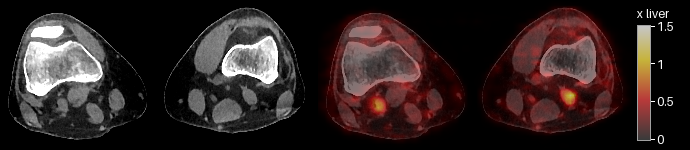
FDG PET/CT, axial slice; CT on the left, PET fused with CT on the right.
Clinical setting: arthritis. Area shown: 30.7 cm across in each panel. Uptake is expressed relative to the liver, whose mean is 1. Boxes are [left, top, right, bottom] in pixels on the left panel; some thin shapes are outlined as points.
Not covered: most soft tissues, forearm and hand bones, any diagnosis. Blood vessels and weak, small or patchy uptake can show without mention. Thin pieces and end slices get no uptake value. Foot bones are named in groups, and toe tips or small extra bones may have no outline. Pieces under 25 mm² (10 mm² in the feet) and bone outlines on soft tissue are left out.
Level of the knees.
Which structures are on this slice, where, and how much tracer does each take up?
Outlined structures:
Left femur: [221, 35, 278, 83]; about 0.1 x liver
Right femur: [23, 39, 102, 97]; about 0.1 x liver
Right kneecap: [29, 21, 63, 38]; about 0.2 x liver